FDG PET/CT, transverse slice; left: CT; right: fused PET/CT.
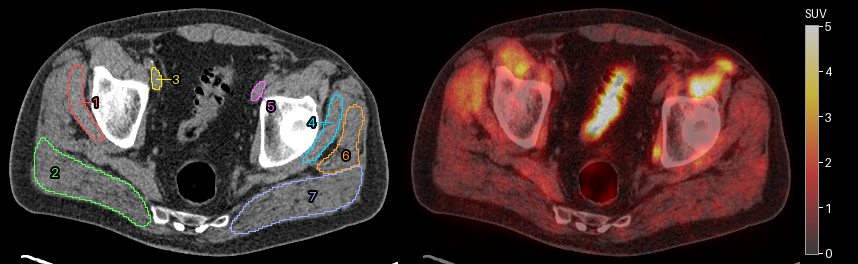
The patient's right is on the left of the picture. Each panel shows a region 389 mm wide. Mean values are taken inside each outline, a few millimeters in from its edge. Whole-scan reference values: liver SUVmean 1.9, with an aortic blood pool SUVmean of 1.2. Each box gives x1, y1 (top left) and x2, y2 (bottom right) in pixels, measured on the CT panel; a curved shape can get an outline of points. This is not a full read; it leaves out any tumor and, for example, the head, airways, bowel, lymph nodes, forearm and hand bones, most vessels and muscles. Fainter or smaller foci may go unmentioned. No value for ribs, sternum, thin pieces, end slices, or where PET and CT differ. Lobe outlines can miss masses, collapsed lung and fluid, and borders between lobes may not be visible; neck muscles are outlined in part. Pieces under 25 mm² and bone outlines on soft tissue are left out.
Pelvic level.
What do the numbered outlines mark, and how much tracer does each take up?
1: right gluteus minimus, SUVmean 2.1
2: right gluteus maximus, SUVmean 0.8
3: right external iliac or femoral vein
4: left gluteus minimus, SUVmean 1.3
5: left external iliac or femoral vein
6: left gluteus medius, SUVmean 1.0
7: left gluteus maximus, SUVmean 0.9
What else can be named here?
Left external iliac or femoral artery: x1=263 y1=72 x2=276 y2=83
Right external iliac or femoral artery: x1=143 y1=58 x2=153 y2=68
Right gluteus medius: x1=42 y1=70 x2=78 y2=149; SUVmean 1.4
Left iliopsoas: x1=269 y1=66 x2=325 y2=94
Right iliopsoas: x1=92 y1=40 x2=145 y2=80; SUVmean 2.3
Left ilium and acetabulum: x1=260 y1=94 x2=317 y2=167; SUVmean 0.9
Right ilium and acetabulum: x1=91 y1=66 x2=148 y2=147; SUVmean 1.1
Sacrum: x1=152 y1=208 x2=228 y2=231; SUVmean 0.8
A focus of increased uptake lies in the left iliopsoas, at x1=290 y1=79 x2=313 y2=96; peak above SUV 5, the top of the scale.
Further areas of uptake in the abdomen or pelvis: x1=185 y1=74 x2=222 y2=134; peak above SUV 5, the top of the scale.